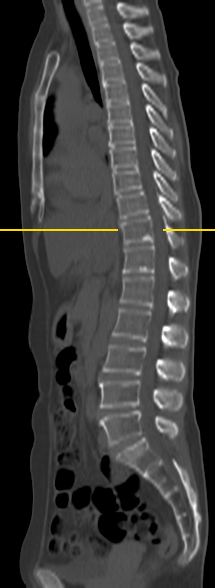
The yellow line on this side view shows where the following axial slice lies.
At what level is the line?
The slice is at T11.
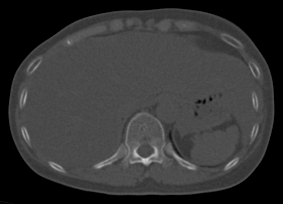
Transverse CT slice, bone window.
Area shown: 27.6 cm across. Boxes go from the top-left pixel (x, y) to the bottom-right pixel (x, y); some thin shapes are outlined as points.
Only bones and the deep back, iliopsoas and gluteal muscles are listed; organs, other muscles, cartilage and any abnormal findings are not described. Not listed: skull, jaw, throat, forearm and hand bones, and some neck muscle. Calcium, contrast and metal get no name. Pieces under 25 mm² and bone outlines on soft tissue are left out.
On this slice:
T11: (120, 112) to (172, 167)
Left rib 6: (222, 35) to (243, 48)
Left rib 7: (249, 63) to (258, 77)
Left rib 8: (252, 93) to (257, 109)
Left rib 9: (250, 124) to (257, 140)
Left rib 10: (224, 158) to (237, 169)
Left rib 11: (166, 144) to (196, 169)
Right rib 7: (27, 58) to (40, 74)
Right rib 8: (19, 89) to (26, 108)
Right rib 9: (22, 127) to (30, 146)
Right rib 10: (50, 163) to (64, 172)
Right rib 11: (95, 146) to (124, 168)
Left paraspinal muscles: (150, 166) to (198, 183)
Right paraspinal muscles: (96, 166) to (143, 182)